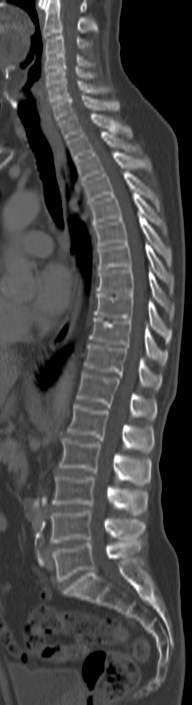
Sagittal CT following the curve of the spine, bone window.
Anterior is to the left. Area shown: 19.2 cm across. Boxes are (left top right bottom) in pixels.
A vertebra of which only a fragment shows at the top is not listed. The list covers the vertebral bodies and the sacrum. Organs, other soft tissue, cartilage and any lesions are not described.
The C2 vertebra is at (44 0 62 38) (cut by the top edge). C3 at (45 37 63 53). C4 at (45 56 65 68). C5 at (47 70 65 83). C6 at (49 87 66 99). The C7 vertebra is at (54 99 71 116). The T1 vertebra is at (61 118 80 135). The T2 vertebra is at (69 137 91 156). T3 at (76 156 101 177). T4: (84 177 111 199). T5 at (92 198 121 221). T6: (96 222 127 245). T7: (99 246 130 269). T8 at (99 270 133 293). T9: (97 295 133 317). The T10 vertebra is at (93 320 130 344). T11: (86 346 125 371). T12 at (78 375 118 403). L1 at (70 405 107 436). L2 at (61 440 98 470). The L3 vertebra is at (56 477 94 503). L4 at (51 511 90 542). L5: (54 545 93 578). Sacrum and coccyx at (63 564 172 692).